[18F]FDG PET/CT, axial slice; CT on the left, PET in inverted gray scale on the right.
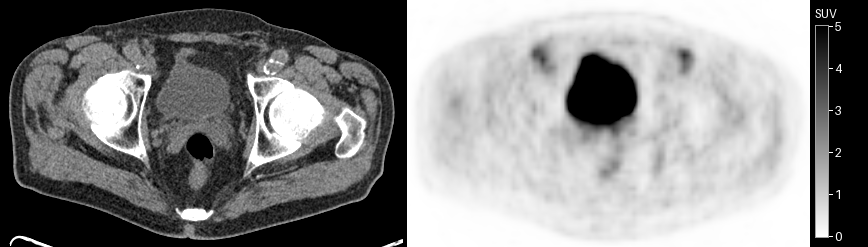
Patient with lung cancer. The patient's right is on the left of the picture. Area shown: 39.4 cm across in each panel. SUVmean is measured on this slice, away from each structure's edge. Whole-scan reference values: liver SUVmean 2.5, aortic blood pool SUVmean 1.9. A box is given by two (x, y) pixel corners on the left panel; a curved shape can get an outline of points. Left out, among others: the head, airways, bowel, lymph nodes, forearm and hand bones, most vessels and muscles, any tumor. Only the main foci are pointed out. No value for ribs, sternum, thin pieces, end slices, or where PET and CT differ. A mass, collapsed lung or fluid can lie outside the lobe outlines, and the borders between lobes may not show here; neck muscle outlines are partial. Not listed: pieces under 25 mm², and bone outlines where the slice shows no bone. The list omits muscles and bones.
Pelvis.
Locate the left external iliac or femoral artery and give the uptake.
At (264, 50)-(288, 73); mean SUV 2.7, similar to the liver.
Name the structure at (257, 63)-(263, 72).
Left external iliac or femoral vein.
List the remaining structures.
Right external iliac or femoral artery: (123, 45)-(140, 67)
Bladder: (156, 55)-(229, 120); peak above the display maximum of SUV 5
Right external iliac or femoral vein: (141, 56)-(154, 70)